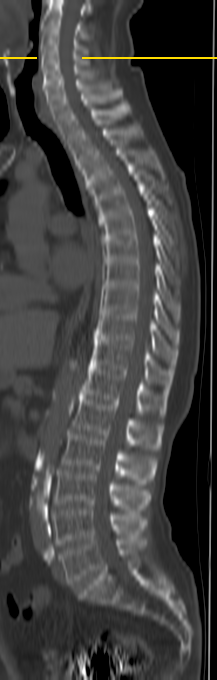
The yellow line on this side view shows where the following axial slice lies.
Level: C4.
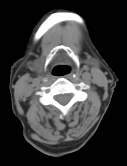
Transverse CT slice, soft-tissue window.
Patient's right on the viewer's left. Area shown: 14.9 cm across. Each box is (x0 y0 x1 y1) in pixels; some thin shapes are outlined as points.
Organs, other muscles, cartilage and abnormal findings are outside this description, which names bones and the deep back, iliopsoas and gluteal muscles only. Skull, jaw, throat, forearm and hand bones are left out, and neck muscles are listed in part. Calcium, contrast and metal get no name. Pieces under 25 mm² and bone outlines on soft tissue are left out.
Labeled structures:
- C4 vertebra: outline 60,78 74,85 83,83 88,86 85,89 81,89 79,85 74,86 77,91 85,93 86,97 75,101 61,117 61,110 51,103 43,104 42,96 37,93 42,87 49,87